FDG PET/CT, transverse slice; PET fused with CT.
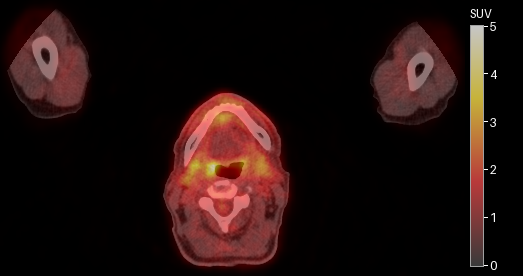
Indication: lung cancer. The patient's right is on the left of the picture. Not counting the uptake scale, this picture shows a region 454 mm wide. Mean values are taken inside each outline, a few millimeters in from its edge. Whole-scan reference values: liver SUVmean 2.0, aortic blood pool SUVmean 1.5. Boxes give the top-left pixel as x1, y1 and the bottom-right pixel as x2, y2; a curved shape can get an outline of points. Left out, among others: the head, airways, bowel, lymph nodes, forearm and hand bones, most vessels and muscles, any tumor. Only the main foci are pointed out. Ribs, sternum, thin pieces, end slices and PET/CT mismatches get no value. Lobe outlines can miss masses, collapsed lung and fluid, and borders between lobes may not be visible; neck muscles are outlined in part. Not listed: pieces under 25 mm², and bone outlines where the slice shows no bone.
Level of the upper cervical spine.
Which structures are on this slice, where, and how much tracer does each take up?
Outlined structures:
Left humerus: x1=407 y1=50 x2=432 y2=91; SUVmean 0.4
Right humerus: x1=33 y1=35 x2=57 y2=79; SUVmean 0.5
Cervical vertebrae (parts of two levels): x1=217 y1=181 x2=228 y2=185 and x1=208 y1=184 x2=236 y2=197 and x1=235 y1=195 x2=248 y2=202 and x1=200 y1=198 x2=211 y2=207 and outline 237,201 245,201 247,205 240,208 228,221 227,231 223,231 214,215 203,208 205,204 210,203 213,210 224,218 232,213
There is a focus of increased uptake at the level of the upper neck, right of the midline, in front of the spine (peak SUV 4.6 in this picture), at x1=186 y1=159 x2=220 y2=182. Focal uptake at the level of the upper neck, left of the midline, in front of the spine, at x1=240 y1=159 x2=248 y2=167: peak SUV 3.2 in this picture. There is a focus of increased uptake at the level of the upper neck, over 4 cm in front of the spine, near the midline (peak SUV 3.1 in this picture), at x1=216 y1=114 x2=230 y2=122. Focal uptake at the level of the upper neck, left of the midline, in front of the spine, at x1=256 y1=158 x2=265 y2=172: peak SUV 3.0 in this picture.